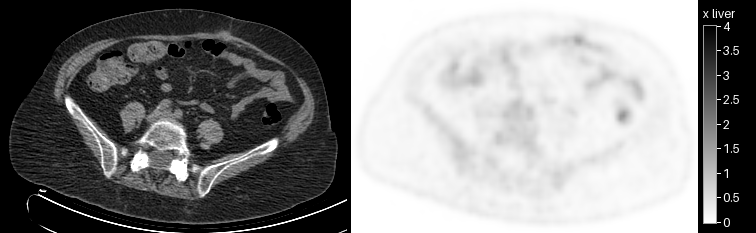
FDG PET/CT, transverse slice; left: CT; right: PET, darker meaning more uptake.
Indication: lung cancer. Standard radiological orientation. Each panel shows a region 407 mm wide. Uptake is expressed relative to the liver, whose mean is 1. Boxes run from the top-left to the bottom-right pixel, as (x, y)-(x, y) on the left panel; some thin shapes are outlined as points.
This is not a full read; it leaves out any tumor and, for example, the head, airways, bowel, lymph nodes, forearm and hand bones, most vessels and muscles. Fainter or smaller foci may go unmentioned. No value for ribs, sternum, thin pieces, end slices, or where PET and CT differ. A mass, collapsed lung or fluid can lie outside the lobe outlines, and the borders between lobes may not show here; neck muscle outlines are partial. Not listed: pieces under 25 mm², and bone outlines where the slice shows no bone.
Lower abdomen, at the iliac crests.
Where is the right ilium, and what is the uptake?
Outline (66, 97) (113, 144) (115, 170) (108, 177) (102, 167) (101, 152) (95, 138) (69, 111); mean uptake 0.7 times the liver's.
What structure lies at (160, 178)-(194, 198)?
Left deep back muscles, mean uptake 0.4 times the liver's.
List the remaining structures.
Left common iliac artery: (174, 108)-(182, 118)
Sacrum: (193, 165)-(199, 171) and (122, 149)-(126, 154)
Vertebra: (139, 122)-(188, 155) and (136, 161)-(146, 170) and (171, 166)-(179, 177); mean uptake 0.7 times the liver's
Left ilium: outline (275, 139) (277, 144) (273, 149) (227, 167) (216, 176) (208, 191) (200, 195) (198, 183) (203, 170) (238, 158); mean uptake 0.6 times the liver's
Right gluteus medius: outline (74, 120) (82, 124) (91, 134) (98, 149) (97, 156) (92, 153) (85, 143) (74, 125)
Left gluteus medius: outline (256, 156) (266, 156) (267, 160) (226, 181) (216, 182) (230, 167); mean uptake 0.2 times the liver's
Right common iliac vein: (146, 110)-(160, 122)
Left psoas: (197, 121)-(221, 145); mean uptake 0.3 times the liver's
Right deep back muscles: (118, 165)-(151, 189); mean uptake 0.4 times the liver's
Left common iliac vein: (161, 111)-(173, 119)
Right psoas: (121, 103)-(144, 129); mean uptake 0.4 times the liver's
Right common iliac artery: (157, 99)-(171, 110)